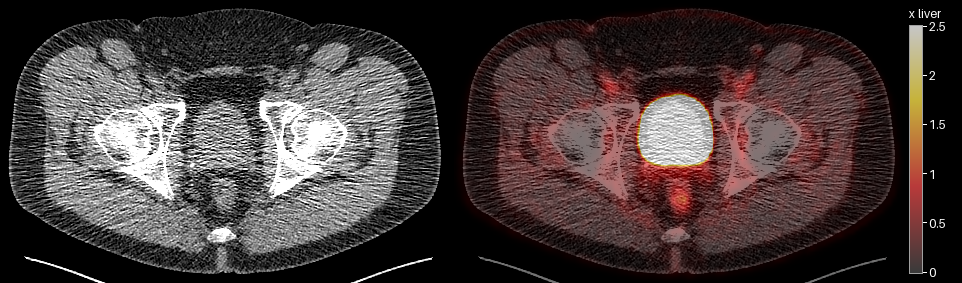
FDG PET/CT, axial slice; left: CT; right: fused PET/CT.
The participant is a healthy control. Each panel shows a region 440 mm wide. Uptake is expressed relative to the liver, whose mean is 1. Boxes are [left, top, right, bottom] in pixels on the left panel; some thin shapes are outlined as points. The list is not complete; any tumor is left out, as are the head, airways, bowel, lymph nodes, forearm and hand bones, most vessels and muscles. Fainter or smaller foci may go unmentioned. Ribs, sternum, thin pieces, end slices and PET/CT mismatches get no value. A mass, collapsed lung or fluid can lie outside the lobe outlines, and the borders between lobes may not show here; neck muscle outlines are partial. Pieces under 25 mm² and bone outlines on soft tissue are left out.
Pelvis.
Anatomy and uptake:
- Urinary bladder: [194, 101, 248, 148]; peak over 2.5 x liver, where the scale ends
- Left external iliac or femoral artery: [290, 68, 298, 78]
- Right external iliac or femoral artery: [147, 75, 155, 83]
- Left external iliac or femoral vein: [277, 75, 292, 90]
- Right external iliac or femoral vein: [153, 79, 164, 90]
- Left gluteus maximus: [245, 167, 390, 252]; mean uptake 0.2 times the liver's
- Right gluteus maximus: [50, 165, 198, 251]; mean uptake 0.2 times the liver's
- Left gluteus medius: [353, 158, 377, 177]
- Right gluteus medius: [45, 102, 78, 167]; mean uptake 0.2 times the liver's
- Right gluteus minimus: [74, 131, 92, 157]
- Left iliopsoas: [296, 67, 338, 103]; mean uptake 0.2 times the liver's
- Right iliopsoas: [113, 70, 141, 98]; mean uptake 0.1 times the liver's
- Left acetabulum, superior pubic ramus and ischium: [259, 101, 320, 197]; mean uptake 0.4 times the liver's
- Right acetabulum, superior pubic ramus and ischium: [122, 101, 186, 198]; mean uptake 0.3 times the liver's
- Coccyx or lowest sacrum: [211, 228, 232, 241]
- Left femur: [290, 109, 348, 165]; mean uptake 0.1 times the liver's
- Right femur: [92, 109, 153, 165]; mean uptake 0.1 times the liver's
On PET there is increased uptake at [184, 95, 258, 164], in or next to the urinary bladder (peak over 2.5 x liver, where the scale ends). The bladder's area of uptake on PET is larger than its outline on the CT.